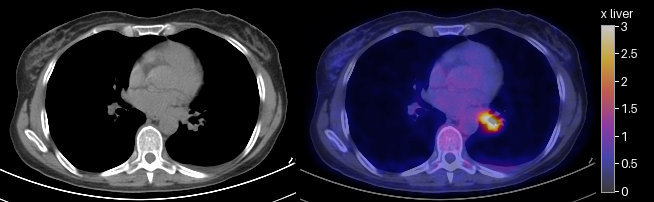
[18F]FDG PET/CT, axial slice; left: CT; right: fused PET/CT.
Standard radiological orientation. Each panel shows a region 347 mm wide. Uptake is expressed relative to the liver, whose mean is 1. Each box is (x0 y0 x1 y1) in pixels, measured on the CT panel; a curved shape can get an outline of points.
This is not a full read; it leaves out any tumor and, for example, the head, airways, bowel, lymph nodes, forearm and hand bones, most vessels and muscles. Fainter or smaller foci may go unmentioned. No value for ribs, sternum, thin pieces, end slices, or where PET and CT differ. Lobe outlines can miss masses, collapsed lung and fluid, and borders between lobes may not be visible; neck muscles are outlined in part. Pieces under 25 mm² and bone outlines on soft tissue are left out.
The slice passes through the chest.
| Structure | Location | Uptake |
|---|---|---|
| left lower lobe | (165 95 258 163) | mean uptake 0.3 times the liver's |
| right lower lobe | (48 104 145 171) | mean uptake 0.3 times the liver's |
| right middle lobe | (46 35 163 111) | mean uptake 0.2 times the liver's |
| left upper lobe | (169 29 258 107) | mean uptake 0.2 times the liver's |
| right upper lobe | (95 31 154 42) | - |
| myocardium | (176 68 198 93) | - |
| left atrium | (135 88 180 112) | mean uptake 0.8 times the liver's |
| right atrium | (129 61 144 85) | mean uptake 0.7 times the liver's |
| right ventricle | (148 43 194 71) | mean uptake 0.7 times the liver's |
| aorta | (148 67 168 87) and (159 116 177 134) | mean uptake 0.8 times the liver's |
| left deep back muscles | (154 171 185 184) | mean uptake 0.5 times the liver's |
| right deep back muscles | (117 171 146 184) | - |
| right scapula | (26 130 46 151) | - |
| sternum | (133 25 164 34) | - |
| vertebrae (parts of two levels) | (126 127 174 173) and (148 172 152 180) | mean uptake 1.0 times the liver's |
| right ribs | (43 62 54 84) and (41 111 48 137) and (100 151 136 176) and (57 152 78 174) | - |
| left ribs | (228 38 247 54) and (257 76 264 100) and (244 124 259 155) and (179 166 205 177) | - |
Focal uptake in the chest, left of the midline, next to the left lower lobe, at (177 110 202 132): peak above 3 times the liver's mean, the top of the scale.